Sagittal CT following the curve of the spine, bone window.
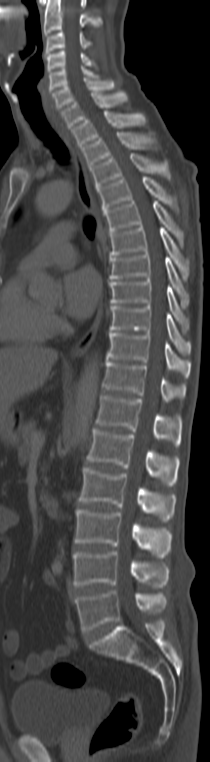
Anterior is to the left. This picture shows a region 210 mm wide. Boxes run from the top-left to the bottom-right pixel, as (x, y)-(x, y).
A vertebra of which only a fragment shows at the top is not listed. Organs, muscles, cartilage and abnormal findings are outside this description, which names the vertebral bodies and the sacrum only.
The vertebral bodies shown are:
C2: (43, 0)-(62, 35) (cut by the top edge)
C3: (46, 35)-(64, 50)
C4: (48, 54)-(64, 68)
C5: (49, 72)-(66, 86)
C6: (56, 90)-(71, 105)
C7: (63, 106)-(83, 123)
T1: (74, 122)-(96, 142)
T2: (84, 141)-(107, 163)
T3: (93, 161)-(119, 182)
T4: (100, 181)-(131, 206)
T5: (106, 204)-(140, 229)
T6: (111, 231)-(146, 254)
T7: (112, 256)-(149, 278)
T8: (111, 282)-(150, 302)
T9: (112, 309)-(150, 329)
T10: (109, 333)-(149, 359)
T11: (104, 364)-(146, 392)
T12: (98, 396)-(140, 427)
L1: (89, 430)-(133, 464)
L2: (81, 469)-(126, 503)
L3: (76, 510)-(120, 542)
L4: (75, 552)-(117, 584)
L5: (76, 591)-(119, 629)
Sacrum and coccyx: (88, 621)-(182, 743)